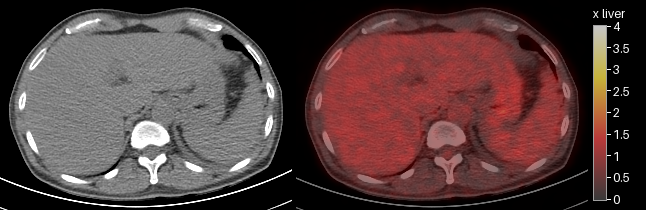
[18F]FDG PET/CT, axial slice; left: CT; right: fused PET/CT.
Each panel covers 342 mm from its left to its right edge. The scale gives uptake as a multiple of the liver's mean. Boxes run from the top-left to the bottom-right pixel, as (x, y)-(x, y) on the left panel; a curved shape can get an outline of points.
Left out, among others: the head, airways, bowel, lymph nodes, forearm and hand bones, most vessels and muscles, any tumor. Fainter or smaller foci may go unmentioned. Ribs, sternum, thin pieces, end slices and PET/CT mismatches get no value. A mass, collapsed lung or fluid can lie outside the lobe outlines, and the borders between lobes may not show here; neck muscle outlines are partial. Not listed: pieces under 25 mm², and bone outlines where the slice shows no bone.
The slice passes through the abdomen.
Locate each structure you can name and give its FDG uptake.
Anatomy and uptake:
- Liver: (27, 33)-(228, 174); mean uptake on this slice 1.0 times the whole liver's mean
- Upper lobe of the left lung: (225, 36)-(241, 49)
- Spleen: (183, 76)-(264, 162); about 1.0 x liver
- Stomach with its contents: (169, 67)-(226, 130); about 1.1 x liver
- Aorta: (151, 103)-(174, 124); about 0.8 x liver
- Left paraspinal muscles: (159, 162)-(204, 187); about 0.4 x liver
- Right paraspinal muscles: (102, 165)-(148, 190); about 0.5 x liver
- Vertebra: (131, 121)-(168, 148) and (139, 156)-(164, 183)
- Right ribs: (30, 49)-(45, 69) and (19, 93)-(24, 109) and (27, 132)-(36, 152) and (105, 170)-(117, 178) and (62, 175)-(86, 183)
- Left ribs: (246, 45)-(260, 64) and (267, 83)-(273, 97) and (265, 116)-(272, 135) and (231, 159)-(249, 170) and (186, 162)-(202, 171)